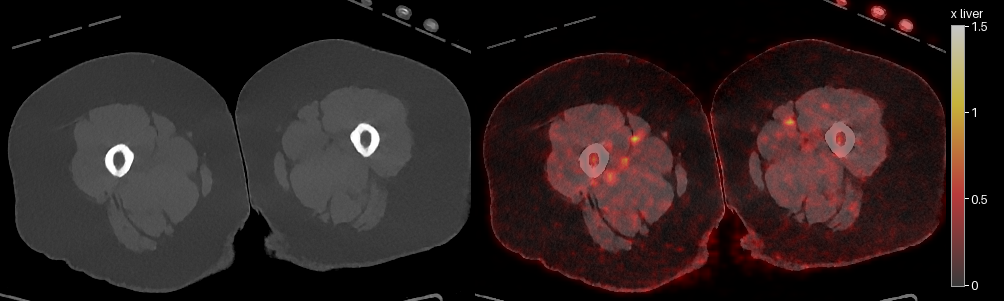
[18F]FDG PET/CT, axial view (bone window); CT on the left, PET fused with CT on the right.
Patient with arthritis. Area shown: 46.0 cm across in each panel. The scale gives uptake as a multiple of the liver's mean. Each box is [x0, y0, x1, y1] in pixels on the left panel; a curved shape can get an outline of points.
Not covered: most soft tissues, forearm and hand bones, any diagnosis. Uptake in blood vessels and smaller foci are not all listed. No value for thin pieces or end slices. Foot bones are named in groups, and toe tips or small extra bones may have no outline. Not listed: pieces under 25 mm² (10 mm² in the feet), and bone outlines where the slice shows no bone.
Thigh level.
The left femur is at [350, 120, 380, 156], mean uptake 0.3 times the liver's. The right femur is at [105, 142, 133, 178], mean uptake 0.3 times the liver's.